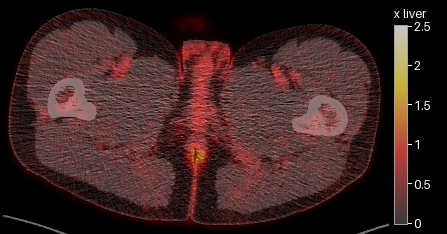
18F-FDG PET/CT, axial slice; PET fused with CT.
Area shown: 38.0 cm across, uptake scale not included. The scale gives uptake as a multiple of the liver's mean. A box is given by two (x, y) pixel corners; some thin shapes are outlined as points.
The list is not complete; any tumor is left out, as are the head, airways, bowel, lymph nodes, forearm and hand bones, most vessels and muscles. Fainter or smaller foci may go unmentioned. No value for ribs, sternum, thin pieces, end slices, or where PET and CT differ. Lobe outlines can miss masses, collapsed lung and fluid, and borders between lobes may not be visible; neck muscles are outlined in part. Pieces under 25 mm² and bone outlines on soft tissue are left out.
Upper thighs.
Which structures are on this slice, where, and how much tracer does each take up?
[{"structure": "left gluteus maximus", "location": "(219, 146)-(342, 208)", "uptake": "mean uptake 0.3 times the liver's"}, {"structure": "right gluteus maximus", "location": "(38, 126)-(171, 204)", "uptake": "mean uptake 0.2 times the liver's"}, {"structure": "left femur", "location": "(292, 94)-(347, 136)", "uptake": "mean uptake 0.3 times the liver's"}, {"structure": "right femur", "location": "(47, 77)-(95, 120)", "uptake": "mean uptake 0.3 times the liver's"}]